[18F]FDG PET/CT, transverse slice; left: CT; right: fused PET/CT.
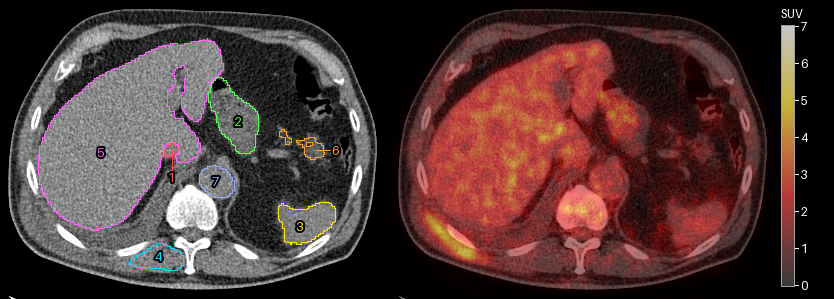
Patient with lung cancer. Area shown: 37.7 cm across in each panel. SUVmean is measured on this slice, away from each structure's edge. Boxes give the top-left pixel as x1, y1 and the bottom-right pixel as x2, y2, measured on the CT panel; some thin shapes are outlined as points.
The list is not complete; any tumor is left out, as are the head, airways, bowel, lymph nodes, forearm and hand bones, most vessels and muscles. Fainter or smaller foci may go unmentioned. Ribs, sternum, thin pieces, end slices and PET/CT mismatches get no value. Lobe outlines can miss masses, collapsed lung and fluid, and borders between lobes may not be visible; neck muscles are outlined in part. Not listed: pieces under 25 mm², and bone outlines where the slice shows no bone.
Abdomen.
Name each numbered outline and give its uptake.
1: inferior vena cava
2: stomach, SUVmean about 2.4; in or next to it: peak SUV 4.0 in this picture
3: spleen, SUVmean about 2.1
4: right deep back muscles, SUVmean about 1.0
5: liver, SUVmean about 2.7
6: pancreas, SUVmean about 1.2
7: aorta, SUVmean about 2.1
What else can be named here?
Portal and splenic vein: x1=168 y1=85 x2=180 y2=110 and x1=267 y1=149 x2=289 y2=157
Left deep back muscles: x1=196 y1=246 x2=264 y2=274; SUVmean about 1.0
Vertebra: x1=167 y1=185 x2=217 y2=228 and outline 178,239 186,240 188,243 195,243 198,240 209,242 207,247 195,251 192,257 194,268 192,273 185,271 187,257 183,248 176,247 175,242; SUVmean about 2.5 away from the focus
Right ribs: x1=56 y1=62 x2=70 y2=77 and x1=31 y1=106 x2=40 y2=128 and x1=27 y1=162 x2=37 y2=191 and x1=56 y1=225 x2=83 y2=247 and x1=116 y1=243 x2=146 y2=255
Left ribs: x1=350 y1=109 x2=358 y2=130 and x1=352 y1=166 x2=361 y2=191 and x1=298 y1=234 x2=329 y2=256 and x1=236 y1=245 x2=257 y2=258
A focus of increased uptake lies in the spine, at x1=189 y1=206 x2=195 y2=213; peak SUV 4.3 in this picture.
There is also increased uptake at x1=39 y1=217 x2=83 y2=257 (peak SUV 5.8 in this picture).